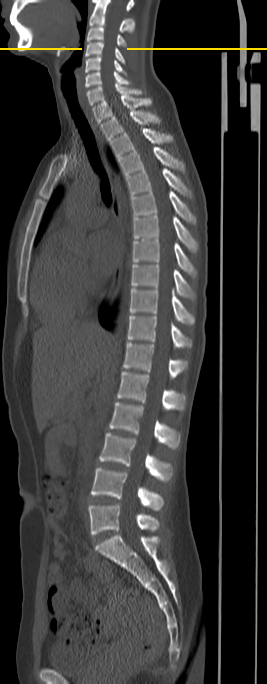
Sagittal CT along the spine; the yellow line, broken over the vertebra, marks the level of the next picture.
Level: C4.
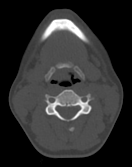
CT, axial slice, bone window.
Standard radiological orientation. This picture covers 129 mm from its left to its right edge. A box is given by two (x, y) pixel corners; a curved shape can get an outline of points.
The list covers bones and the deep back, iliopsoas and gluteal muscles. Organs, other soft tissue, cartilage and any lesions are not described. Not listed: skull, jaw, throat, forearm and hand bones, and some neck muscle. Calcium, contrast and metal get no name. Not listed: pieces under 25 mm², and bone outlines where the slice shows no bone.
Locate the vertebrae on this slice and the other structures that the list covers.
C4 vertebra: (44, 89)-(92, 120)